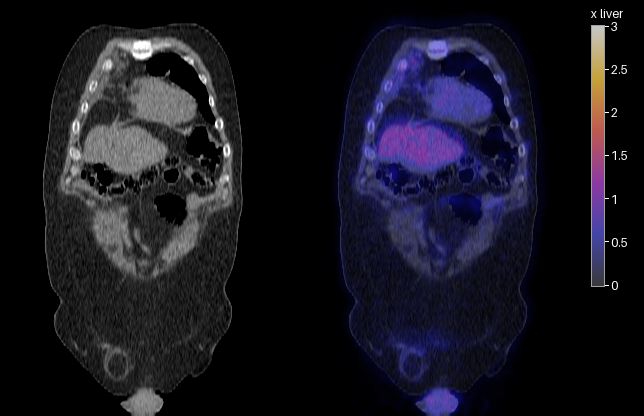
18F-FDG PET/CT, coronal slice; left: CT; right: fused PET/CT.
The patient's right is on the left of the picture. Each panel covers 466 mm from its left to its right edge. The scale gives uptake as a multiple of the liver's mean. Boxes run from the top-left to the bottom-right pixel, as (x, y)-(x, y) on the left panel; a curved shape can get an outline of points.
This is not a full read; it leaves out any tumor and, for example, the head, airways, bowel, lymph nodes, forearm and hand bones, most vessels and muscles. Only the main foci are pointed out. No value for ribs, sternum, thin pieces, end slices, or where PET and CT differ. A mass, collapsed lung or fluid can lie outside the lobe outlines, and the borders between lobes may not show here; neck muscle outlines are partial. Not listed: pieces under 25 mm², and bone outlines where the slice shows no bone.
The plane lies in the front part of the trunk.
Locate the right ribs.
At (103, 63)-(109, 68) and (89, 81)-(96, 90) and (81, 103)-(87, 112) and (73, 122)-(78, 130) and (70, 150)-(74, 155).
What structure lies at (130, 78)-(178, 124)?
Right ventricle, about 0.6 x liver.
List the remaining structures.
Upper lobe of the left lung: outline (161, 53) (164, 53) (165, 56) (168, 53) (174, 53) (180, 59) (184, 59) (184, 62) (193, 69) (206, 88) (207, 102) (214, 121) (208, 121) (205, 118) (201, 112) (199, 100) (190, 90) (182, 87) (181, 83) (172, 80) (169, 71) (165, 71) (164, 74) (150, 74) (147, 63) (150, 62) (150, 59) (154, 59) (155, 56) (160, 56); about 0.2 x liver
Heart muscle: (165, 91)-(195, 121)
Left ventricle: (174, 97)-(190, 115); about 0.6 x liver
Liver: (84, 125)-(168, 174); here 0.9 times the whole liver's mean
Stomach with its contents: (162, 169)-(180, 184)
Left ribs: (186, 56)-(192, 65) and (199, 75)-(205, 83) and (209, 97)-(212, 105) and (216, 119)-(222, 130) and (224, 144)-(229, 155)
Sternum: (132, 41)-(152, 58)